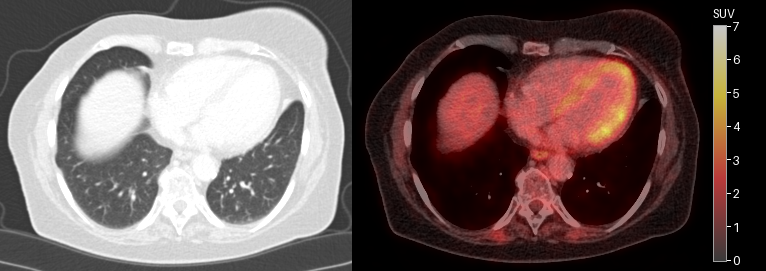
FDG PET/CT, axial view (lung window); CT on the left, PET fused with CT on the right.
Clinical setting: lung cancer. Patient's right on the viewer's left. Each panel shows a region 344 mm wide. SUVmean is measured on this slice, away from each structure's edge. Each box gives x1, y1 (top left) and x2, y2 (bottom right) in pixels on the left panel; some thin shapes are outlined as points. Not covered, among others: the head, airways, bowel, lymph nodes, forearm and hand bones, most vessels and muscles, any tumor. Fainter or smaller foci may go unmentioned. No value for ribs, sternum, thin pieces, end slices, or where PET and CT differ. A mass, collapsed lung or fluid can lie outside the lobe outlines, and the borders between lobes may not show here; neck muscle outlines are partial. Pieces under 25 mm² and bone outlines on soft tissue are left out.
Level of the lung bases and upper abdomen.
Liver, x1=84 y1=75 x2=140 y2=143, mean SUV 2.3. Lower lobe of the left lung x1=206 y1=101 x2=303 y2=225: mean SUV 0.5, well below the liver. The lower lobe of the right lung is at x1=55 y1=103 x2=172 y2=228, mean SUV 0.5, well below the liver. Middle lobe of the right lung x1=61 y1=46 x2=152 y2=105: mean SUV 0.3, well below the liver. Heart muscle outline 256,61 269,64 275,70 282,95 266,131 255,142 235,148 226,141 254,129 272,100 270,73 265,69 252,69 241,76 225,99 209,106 203,115 199,114 198,106 227,75: mean SUV 3.2, above the liver. The left atrium is at x1=181 y1=120 x2=223 y2=145, mean SUV 2.1, similar to the liver. The right atrium is at x1=149 y1=80 x2=195 y2=137, mean SUV 1.9, below the liver. The left ventricle is at x1=204 y1=70 x2=272 y2=140, mean SUV 2.4, similar to the liver. The right ventricle is at x1=172 y1=55 x2=251 y2=106, mean SUV 1.9, below the liver. Aorta x1=192 y1=155 x2=217 y2=180: mean SUV 2.0, similar to the liver. The IVC is at x1=172 y1=130 x2=180 y2=139. Left paraspinal muscles x1=184 y1=220 x2=223 y2=240: mean SUV 1.2. Right paraspinal muscles x1=141 y1=221 x2=174 y2=239: mean SUV 1.0. Sternum: x1=167 y1=42 x2=192 y2=55. Vertebrae (parts of two levels), x1=161 y1=169 x2=197 y2=214 and x1=170 y1=215 x2=189 y2=232, mean SUV 1.5. Right ribs: x1=93 y1=41 x2=108 y2=49 and x1=56 y1=78 x2=66 y2=99 and x1=49 y1=121 x2=54 y2=146 and x1=58 y1=175 x2=89 y2=223 and x1=136 y1=197 x2=163 y2=229. Left ribs at x1=252 y1=44 x2=275 y2=57 and x1=299 y1=84 x2=309 y2=106 and x1=301 y1=130 x2=308 y2=154 and x1=250 y1=183 x2=292 y2=231 and x1=196 y1=196 x2=224 y2=227.